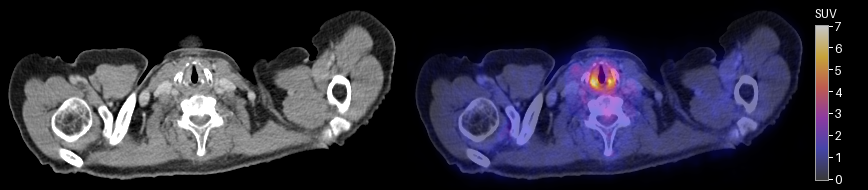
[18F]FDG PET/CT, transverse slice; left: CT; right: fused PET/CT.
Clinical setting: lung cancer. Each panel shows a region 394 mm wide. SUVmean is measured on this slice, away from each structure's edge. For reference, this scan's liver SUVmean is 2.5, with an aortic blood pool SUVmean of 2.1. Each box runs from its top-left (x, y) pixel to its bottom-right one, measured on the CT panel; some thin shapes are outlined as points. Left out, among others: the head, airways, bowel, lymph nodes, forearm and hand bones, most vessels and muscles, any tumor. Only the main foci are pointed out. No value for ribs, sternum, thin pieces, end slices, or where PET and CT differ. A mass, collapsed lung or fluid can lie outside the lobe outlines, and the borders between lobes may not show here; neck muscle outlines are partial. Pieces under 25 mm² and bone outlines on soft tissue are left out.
Lower neck.
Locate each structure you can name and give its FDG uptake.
Left paraspinal muscles (part), (209, 129) to (229, 151), mean SUV 1.2. The right paraspinal muscles (part) are at (169, 131) to (194, 153), mean SUV 1.2. The right clavicle is at outline (133, 93) (135, 100) (125, 132) (117, 143) (110, 145) (107, 142) (112, 135) (114, 124), mean SUV 1.1. Left humerus (328, 75) to (350, 114) and (334, 116) to (345, 122): mean SUV 0.8. Right humerus, (52, 98) to (91, 141), mean SUV 0.7. The left scapula is at (332, 120) to (349, 133). Right scapula at (100, 108) to (113, 141) and (59, 149) to (82, 166). The cervical vertebrae (parts of two levels) are at (186, 95) to (212, 107) and outline (210, 100) (214, 100) (212, 107) (216, 114) (220, 115) (222, 111) (232, 113) (222, 116) (221, 124) (209, 129) (205, 151) (198, 154) (196, 135) (178, 124) (184, 114) (181, 103) (198, 109).
Focal uptake in the lower neck, near the midline, in front of the spine, at (181, 69) to (208, 92): SUV up to 6.6 here.